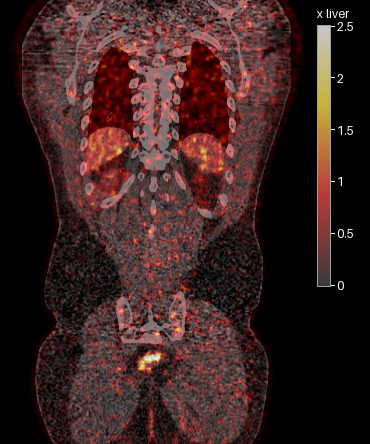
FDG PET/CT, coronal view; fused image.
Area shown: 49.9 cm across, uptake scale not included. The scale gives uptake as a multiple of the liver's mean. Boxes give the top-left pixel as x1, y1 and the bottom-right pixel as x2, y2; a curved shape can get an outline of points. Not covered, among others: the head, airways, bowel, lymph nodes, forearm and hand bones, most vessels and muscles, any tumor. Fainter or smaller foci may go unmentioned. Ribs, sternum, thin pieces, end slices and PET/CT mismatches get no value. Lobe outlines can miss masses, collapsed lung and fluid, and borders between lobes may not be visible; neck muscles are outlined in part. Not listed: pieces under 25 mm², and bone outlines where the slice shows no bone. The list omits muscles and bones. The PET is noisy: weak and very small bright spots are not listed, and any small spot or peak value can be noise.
The plane lies in the back part of the trunk.
On this slice:
Right kidney: x1=100 y1=169 x2=118 y2=185
Liver: x1=85 y1=127 x2=128 y2=169; here 0.9 times the whole liver's mean
Left lower lobe: x1=179 y1=44 x2=228 y2=144; mean uptake 0.5 times the liver's
Right lower lobe: x1=88 y1=53 x2=132 y2=134; mean uptake 0.6 times the liver's
Right upper lobe: x1=103 y1=47 x2=123 y2=56
Spleen: x1=180 y1=133 x2=224 y2=173; mean uptake 0.9 times the liver's
There is increased uptake outside the named organs at x1=144 y1=355 x2=159 y2=361 and x1=140 y1=360 x2=143 y2=368 (brightest of these: peak above 2.5 times the liver's mean, the top of the scale).